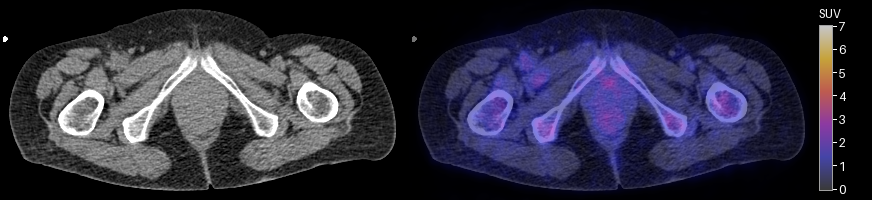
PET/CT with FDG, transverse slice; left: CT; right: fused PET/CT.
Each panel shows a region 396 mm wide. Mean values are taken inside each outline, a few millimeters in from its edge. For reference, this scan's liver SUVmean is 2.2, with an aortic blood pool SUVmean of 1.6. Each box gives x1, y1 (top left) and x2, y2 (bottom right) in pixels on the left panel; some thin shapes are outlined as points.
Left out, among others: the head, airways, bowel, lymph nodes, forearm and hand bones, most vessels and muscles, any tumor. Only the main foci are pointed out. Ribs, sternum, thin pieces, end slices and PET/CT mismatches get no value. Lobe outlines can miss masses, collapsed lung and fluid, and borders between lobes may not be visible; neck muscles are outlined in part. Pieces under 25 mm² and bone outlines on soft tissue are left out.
The slice passes through the pelvis.
Anatomy and uptake:
- Left gluteus maximus: x1=244 y1=128 x2=334 y2=167; mean SUV 0.7
- Right gluteus maximus: x1=60 y1=137 x2=168 y2=175; mean SUV 0.8
- Left iliopsoas muscle: x1=290 y1=70 x2=306 y2=85
- Right iliopsoas muscle: x1=86 y1=68 x2=106 y2=89; mean SUV 1.1
- Left ischium and pubis: outline 206,53 249,102 277,117 273,135 257,133 238,100 203,69 201,56; mean SUV 1.8
- Right ischium and pubis: outline 189,54 196,57 194,69 152,111 145,138 130,141 124,133 124,119 151,105 160,95 164,83; mean SUV 1.8
- Left femur: x1=296 y1=82 x2=337 y2=122; mean SUV 1.8
- Right femur: x1=59 y1=90 x2=103 y2=135; mean SUV 1.6